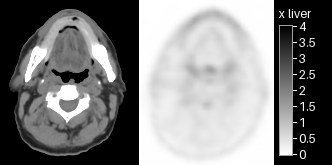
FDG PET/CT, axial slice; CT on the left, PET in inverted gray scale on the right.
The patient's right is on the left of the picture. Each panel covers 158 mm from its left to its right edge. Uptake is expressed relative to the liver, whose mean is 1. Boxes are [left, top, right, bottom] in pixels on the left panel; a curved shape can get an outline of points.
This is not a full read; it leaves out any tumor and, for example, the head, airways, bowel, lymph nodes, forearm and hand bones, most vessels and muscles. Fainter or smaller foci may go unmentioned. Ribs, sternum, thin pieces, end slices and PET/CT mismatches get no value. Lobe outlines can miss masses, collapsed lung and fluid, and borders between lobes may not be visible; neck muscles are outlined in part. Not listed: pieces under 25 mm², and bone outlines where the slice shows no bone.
Level of the upper cervical spine.
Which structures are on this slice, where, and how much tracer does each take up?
Cervical vertebra: [47, 85, 89, 121]
There is a focus of increased uptake at the level of the upper neck, near the midline, in front of the spine (up to 1.5 x liver), at [69, 68, 74, 71].